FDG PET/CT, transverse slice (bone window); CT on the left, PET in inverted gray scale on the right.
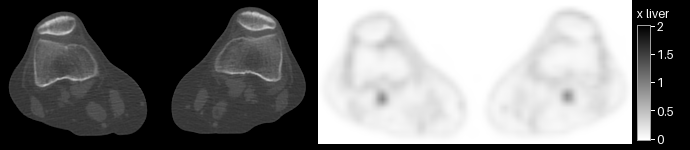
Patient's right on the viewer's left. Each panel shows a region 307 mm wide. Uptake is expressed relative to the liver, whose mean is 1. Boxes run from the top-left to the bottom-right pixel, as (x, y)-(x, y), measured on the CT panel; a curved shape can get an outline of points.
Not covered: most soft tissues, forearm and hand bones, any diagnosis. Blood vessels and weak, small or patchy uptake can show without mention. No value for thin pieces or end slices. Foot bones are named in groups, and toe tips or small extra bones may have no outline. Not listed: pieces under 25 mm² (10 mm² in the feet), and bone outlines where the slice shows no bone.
At or near the knees.
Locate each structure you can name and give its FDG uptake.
Left femur, (215, 33)-(282, 82), about 0.1 x liver. The right femur is at (33, 38)-(98, 87), about 0.1 x liver. Left kneecap, (238, 11)-(275, 31), about 0.1 x liver. The right kneecap is at (38, 15)-(75, 36), about 0.1 x liver.